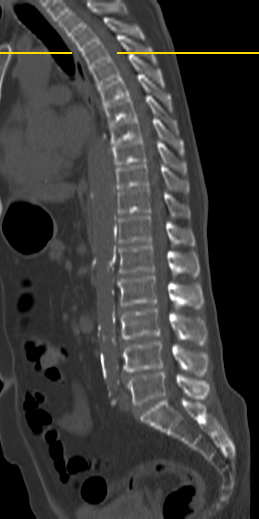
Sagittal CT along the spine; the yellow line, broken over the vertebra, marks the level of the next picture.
The slice is at T4.
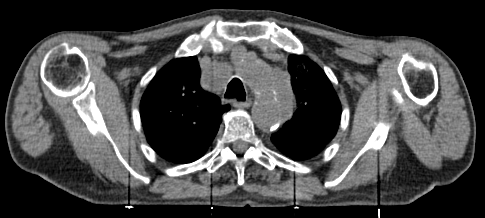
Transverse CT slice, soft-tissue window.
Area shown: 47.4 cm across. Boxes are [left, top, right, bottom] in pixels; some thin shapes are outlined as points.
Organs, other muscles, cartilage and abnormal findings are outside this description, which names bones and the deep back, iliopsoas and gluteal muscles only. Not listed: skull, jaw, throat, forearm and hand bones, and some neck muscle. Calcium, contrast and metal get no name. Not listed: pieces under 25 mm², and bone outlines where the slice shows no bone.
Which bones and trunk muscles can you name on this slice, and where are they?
[{"structure": "T4", "location": "[223, 111, 256, 142] and [235, 162, 243, 184]"}, {"structure": "part of T5", "location": "[244, 147, 273, 169] and [208, 148, 234, 172]"}, {"structure": "left rib 1", "location": "[293, 39, 302, 53]"}, {"structure": "left rib 2", "location": "[324, 67, 337, 82]"}, {"structure": "left rib 3", "location": "[341, 110, 348, 129]"}, {"structure": "left rib 4", "location": "[323, 143, 337, 161]"}, {"structure": "left rib 5", "location": "outline 258,140 267,149 307,168 307,172 298,172 276,164 258,147"}, {"structure": "right rib 1", "location": "[175, 36, 199, 56]"}, {"structure": "right rib 2", "location": "[141, 68, 154, 84]"}, {"structure": "right rib 3", "location": "[134, 110, 139, 132]"}, {"structure": "right rib 4", "location": "[141, 145, 154, 161]"}, {"structure": "right rib 5", "location": "outline 218,139 221,141 219,153 202,169 180,175 167,173 167,170 187,165 211,152"}, {"structure": "sternum", "location": "[215, 21, 270, 41]"}, {"structure": "right clavicle", "location": "[210, 37, 222, 50]"}, {"structure": "left humerus", "location": "[398, 54, 437, 105]"}, {"structure": "right humerus", "location": "[41, 43, 89, 97]"}, {"structure": "left scapula", "location": "outline 381,122 388,126 382,146 377,151 364,153 340,182 328,186 327,183 342,174 and [394, 91, 402, 102]"}, {"structure": "right scapula", "location": "outline 89,82 93,84 94,101 119,154 136,173 147,177 147,182 136,178 126,168 106,138 96,137 90,132 78,112 73,98"}, {"structure": "left paraspinal muscles", "location": "[246, 163, 277, 184]"}, {"structure": "right paraspinal muscles", "location": "[203, 165, 234, 186]"}]